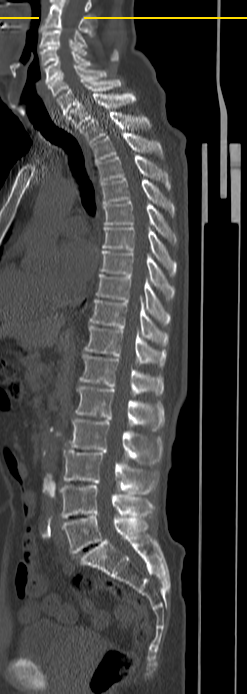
Sagittal CT along the spine; the yellow line, broken over the vertebra, marks the level of the next picture.
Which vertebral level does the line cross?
The line runs through the body of C2.
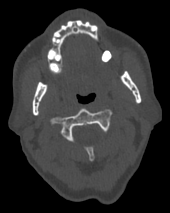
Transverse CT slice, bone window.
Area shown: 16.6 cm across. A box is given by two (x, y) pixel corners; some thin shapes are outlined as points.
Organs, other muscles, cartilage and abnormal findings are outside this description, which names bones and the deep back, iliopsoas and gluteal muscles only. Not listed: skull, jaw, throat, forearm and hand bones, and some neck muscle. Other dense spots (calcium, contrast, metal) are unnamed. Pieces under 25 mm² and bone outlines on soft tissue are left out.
C2 vertebra: (51, 108)-(111, 141) and (84, 147)-(94, 161).